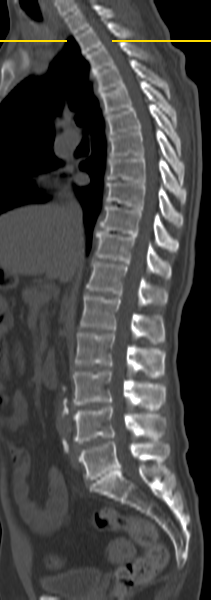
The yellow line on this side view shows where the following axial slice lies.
The line crosses the T2 vertebral body.
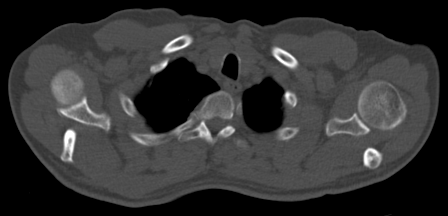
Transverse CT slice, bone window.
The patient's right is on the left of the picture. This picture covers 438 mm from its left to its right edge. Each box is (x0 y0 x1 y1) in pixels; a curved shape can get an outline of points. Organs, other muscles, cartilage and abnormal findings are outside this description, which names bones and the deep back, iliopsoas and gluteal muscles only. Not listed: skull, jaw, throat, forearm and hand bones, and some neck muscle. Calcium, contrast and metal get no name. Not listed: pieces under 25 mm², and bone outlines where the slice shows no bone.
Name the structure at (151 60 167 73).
Right 1st rib.
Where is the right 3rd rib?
Outline 194,114 194,123 178,135 168,136 164,142 146,145 131,136 168,134.
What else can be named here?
Left clavicle: (272 47 299 71)
Left 1st rib: (285 92 296 106)
Right humerus: (50 68 85 106)
T2 vertebra: (198 91 234 119) and (223 128 234 138)
Right scapula: outline 84,98 94,111 108,113 111,124 107,130 79,126 72,159 66,161 60,156 62,140 65,132 75,124 56,108 71,106
Right 2nd rib: (120 95 136 116)
Part of T3: (178 122 212 142) and (220 126 231 135) and (236 140 246 147)
Left deep back muscles: (216 141 250 168)
Left scapula: (326 112 370 136) and (363 147 383 167)
Left 2nd rib: (277 127 298 139) and (237 103 241 114)
Right deep back muscles: (171 140 205 170)
Right clavicle: (160 35 191 55)
Left humerus: (357 80 407 131)